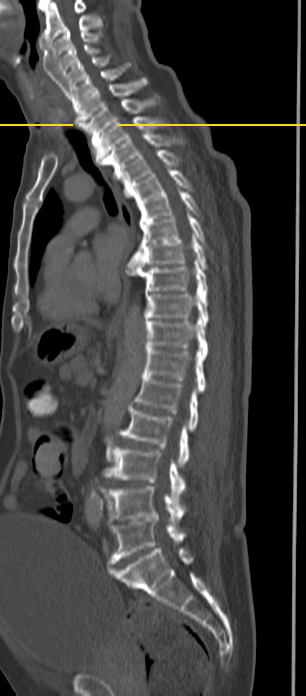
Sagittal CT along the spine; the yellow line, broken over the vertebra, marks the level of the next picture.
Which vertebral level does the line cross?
The line runs through the body of T1.
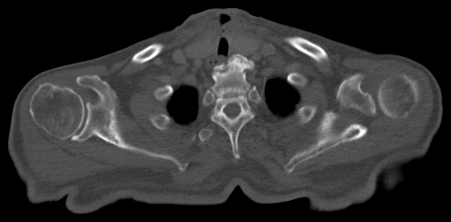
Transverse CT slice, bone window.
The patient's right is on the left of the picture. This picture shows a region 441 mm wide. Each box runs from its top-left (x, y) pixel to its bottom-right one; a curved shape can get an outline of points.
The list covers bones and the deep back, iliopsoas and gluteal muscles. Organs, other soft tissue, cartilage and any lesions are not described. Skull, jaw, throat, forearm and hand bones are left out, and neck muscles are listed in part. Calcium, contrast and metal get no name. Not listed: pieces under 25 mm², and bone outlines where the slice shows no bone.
Structures:
T1 vertebra: (211, 61) to (249, 96)
Part of T2: outline (238, 97) (246, 98) (255, 114) (238, 131) (236, 157) (230, 135) (210, 119) (210, 114) (218, 98)
Part of T3: (199, 129) to (210, 140)
Left 1st rib: (287, 74) to (304, 85)
Left 2nd rib: (298, 106) to (315, 122) and (249, 87) to (261, 102)
Right 1st rib: (155, 86) to (172, 99)
Right 2nd rib: (151, 115) to (169, 130) and (203, 91) to (212, 104)
Left clavicle: (285, 37) to (327, 63)
Right clavicle: (132, 43) to (163, 64)
Left humerus: (376, 74) to (420, 119)
Right humerus: (29, 83) to (85, 138)
Left scapula: outline (330, 113) (338, 115) (334, 127) (337, 132) (349, 123) (358, 123) (368, 129) (367, 134) (301, 162) (288, 171) (286, 166) (293, 155) (317, 141) (316, 129) and (337, 73) to (375, 115)
Right scapula: outline (83, 75) (97, 76) (113, 91) (116, 113) (130, 143) (149, 151) (167, 152) (182, 169) (171, 160) (125, 150) (94, 135) (83, 141) (71, 139) (84, 123) (85, 104) (98, 100) (92, 88) (77, 83) (76, 79)
Left deep back muscles: (241, 125) to (266, 154)
Right deep back muscles: (202, 126) to (229, 159)